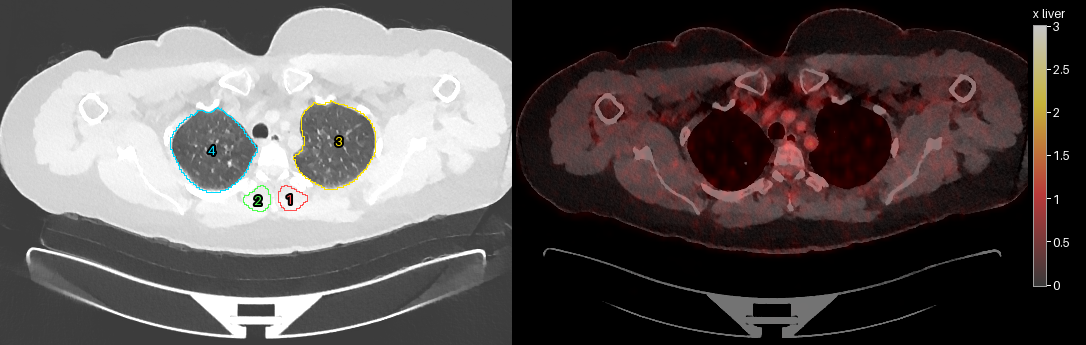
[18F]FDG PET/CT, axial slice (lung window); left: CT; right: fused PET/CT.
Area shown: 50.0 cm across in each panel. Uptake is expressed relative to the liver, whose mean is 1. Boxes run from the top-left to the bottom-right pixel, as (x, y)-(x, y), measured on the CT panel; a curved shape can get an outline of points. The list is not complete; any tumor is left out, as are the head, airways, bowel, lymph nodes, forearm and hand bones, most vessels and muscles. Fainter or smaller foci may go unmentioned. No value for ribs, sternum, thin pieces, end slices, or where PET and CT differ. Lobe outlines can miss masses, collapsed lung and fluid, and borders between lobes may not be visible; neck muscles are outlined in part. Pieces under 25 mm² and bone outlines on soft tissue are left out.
The slice passes through the chest.
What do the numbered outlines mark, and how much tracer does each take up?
1: left deep back muscles, mean uptake 0.2 times the liver's
2: right deep back muscles, mean uptake 0.3 times the liver's
3: left upper lobe, mean uptake 0.2 times the liver's
4: right upper lobe, mean uptake 0.2 times the liver's
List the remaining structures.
Left clavicle: (284, 67)-(311, 92); mean uptake 0.4 times the liver's
Right clavicle: (221, 70)-(249, 93); mean uptake 0.3 times the liver's
Left humerus: (434, 74)-(460, 101); mean uptake 0.3 times the liver's
Right humerus: (78, 94)-(105, 122); mean uptake 0.3 times the liver's
Left scapula: outline (413, 140) (424, 140) (424, 149) (413, 153) (404, 165) (398, 181) (382, 192) (375, 202) (370, 202) (376, 191) (398, 175)
Right scapula: outline (127, 148) (132, 148) (134, 151) (140, 169) (149, 184) (158, 193) (177, 203) (182, 213) (179, 213) (171, 202) (156, 195) (150, 189) (134, 164) (121, 161) (118, 150)
Vertebrae (parts of two levels): (258, 145)-(287, 165) and (279, 170)-(304, 190) and (258, 171)-(268, 179) and (244, 180)-(258, 193); mean uptake 0.7 times the liver's
Right ribs: (197, 100)-(217, 110) and (164, 128)-(173, 145) and outline (243, 180) (247, 182) (242, 189) (219, 201) (217, 199) (209, 201) (205, 197) (197, 196) (186, 187) (190, 185) (200, 191) (217, 192) (231, 188)
Left ribs: (317, 95)-(334, 104) and (357, 106)-(370, 114) and (375, 138)-(380, 157) and (293, 174)-(312, 186)